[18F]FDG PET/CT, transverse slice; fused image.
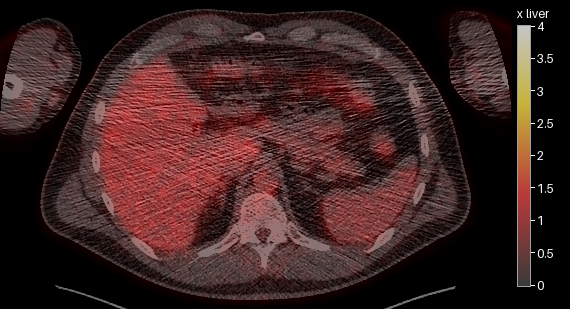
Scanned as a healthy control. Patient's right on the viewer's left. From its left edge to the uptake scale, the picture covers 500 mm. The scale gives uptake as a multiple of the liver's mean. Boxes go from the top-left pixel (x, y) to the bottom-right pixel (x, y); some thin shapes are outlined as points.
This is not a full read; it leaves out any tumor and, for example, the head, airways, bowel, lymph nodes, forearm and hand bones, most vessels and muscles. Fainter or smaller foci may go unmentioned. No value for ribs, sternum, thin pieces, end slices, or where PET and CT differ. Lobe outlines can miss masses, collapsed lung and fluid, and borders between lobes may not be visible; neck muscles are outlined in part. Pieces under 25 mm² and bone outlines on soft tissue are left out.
Abdomen.
Anatomy and uptake:
Left adrenal: (301, 181) to (312, 190)
Right adrenal: (216, 177) to (229, 210)
Liver: (100, 53) to (263, 249); here 1.0 times the whole liver's mean
Pancreas: outline (272, 118) (291, 119) (318, 144) (331, 142) (347, 151) (363, 165) (364, 172) (351, 175) (336, 172) (332, 166) (318, 161) (298, 160) (289, 147) (267, 137) (259, 127) (262, 121); about 0.6 x liver
Spleen: (322, 154) to (417, 241); about 0.7 x liver
Stomach with its contents: (226, 93) to (261, 113) and (272, 58) to (300, 72); about 0.4 x liver
Aorta: (253, 165) to (278, 190); about 0.7 x liver
IVC: (219, 156) to (246, 175); about 0.8 x liver
Portal or splenic vein: (195, 130) to (218, 141)
Left paraspinal muscles: (271, 249) to (348, 278); about 0.2 x liver
Right paraspinal muscles: (181, 251) to (259, 279); about 0.3 x liver
Right humerus: (2, 74) to (23, 98); about 0.2 x liver
Sternum: (247, 32) to (263, 40)
Vertebrae (parts of two levels): (238, 194) to (287, 242) and (255, 242) to (276, 267); about 0.6 x liver
Right ribs: (95, 103) to (103, 122) and (92, 152) to (99, 171) and (101, 194) to (113, 213) and outline (234, 226) (239, 232) (234, 243) (219, 252) (200, 255) (204, 249) (223, 240) and (132, 237) to (157, 258)
Left ribs: (409, 85) to (419, 105) and (421, 134) to (428, 154) and (414, 183) to (424, 202) and outline (290, 223) (302, 235) (327, 245) (328, 248) (320, 250) (295, 242) (287, 232) and (366, 229) to (393, 251)